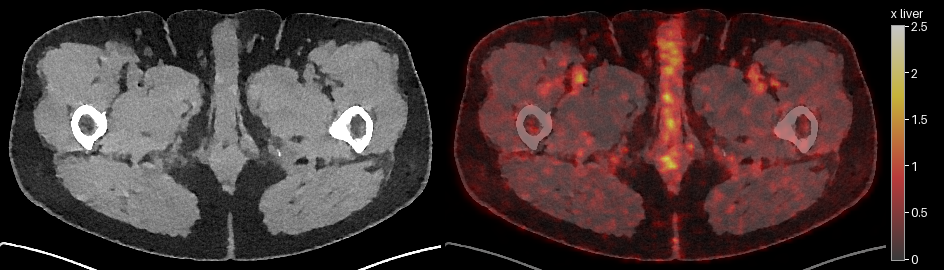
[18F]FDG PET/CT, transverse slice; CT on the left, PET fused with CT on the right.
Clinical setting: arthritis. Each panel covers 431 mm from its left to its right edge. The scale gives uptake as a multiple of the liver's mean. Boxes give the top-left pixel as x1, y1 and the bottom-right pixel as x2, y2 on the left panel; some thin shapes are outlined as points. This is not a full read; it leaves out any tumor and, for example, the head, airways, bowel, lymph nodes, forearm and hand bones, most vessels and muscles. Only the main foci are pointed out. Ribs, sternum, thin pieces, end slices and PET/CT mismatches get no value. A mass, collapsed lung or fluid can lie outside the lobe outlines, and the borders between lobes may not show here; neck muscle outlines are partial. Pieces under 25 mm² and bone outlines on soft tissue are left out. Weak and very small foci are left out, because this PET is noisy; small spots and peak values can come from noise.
Level of the upper thighs, below the pelvic bones.
| Structure | Location | Uptake |
|---|---|---|
| left gluteus maximus | x1=264 y1=163 x2=382 y2=231 | mean uptake 0.3 times the liver's |
| right gluteus maximus | x1=61 y1=161 x2=195 y2=231 | mean uptake 0.3 times the liver's |
| left femur | x1=330 y1=105 x2=373 y2=152 | mean uptake 0.4 times the liver's |
| right femur | x1=70 y1=103 x2=107 y2=148 | mean uptake 0.3 times the liver's |